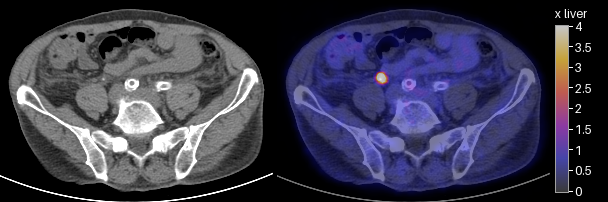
[18F]FDG PET/CT, axial view; left: CT; right: fused PET/CT.
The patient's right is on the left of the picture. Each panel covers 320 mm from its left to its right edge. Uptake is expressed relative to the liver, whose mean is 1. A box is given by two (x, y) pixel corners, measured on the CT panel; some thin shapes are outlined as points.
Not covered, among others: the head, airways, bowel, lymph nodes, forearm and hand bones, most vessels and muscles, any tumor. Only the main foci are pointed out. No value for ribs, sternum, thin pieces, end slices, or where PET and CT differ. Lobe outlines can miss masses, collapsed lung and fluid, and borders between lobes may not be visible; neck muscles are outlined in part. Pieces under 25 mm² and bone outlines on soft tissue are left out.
Pelvis.
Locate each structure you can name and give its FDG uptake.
Anatomy and uptake:
- Left iliac artery: (153, 81)-(171, 90)
- Right common iliac artery: (125, 78)-(138, 89)
- Left iliac vein: (132, 87)-(161, 107)
- Right common iliac vein: (109, 84)-(123, 103)
- Left deep back muscles: (144, 157)-(171, 181); mean uptake 0.5 times the liver's
- Right deep back muscles: (109, 155)-(135, 181); mean uptake 0.6 times the liver's
- Left gluteus maximus: (198, 150)-(228, 169)
- Right gluteus maximus: (78, 166)-(86, 172)
- Left gluteus medius: outline (254, 90) (258, 93) (258, 102) (242, 128) (213, 153) (201, 155) (200, 146) (209, 128) (238, 109); mean uptake 0.4 times the liver's
- Right gluteus medius: outline (26, 109) (33, 110) (71, 134) (81, 146) (83, 158) (73, 157) (45, 136) (27, 116); mean uptake 0.5 times the liver's
- Left psoas: (166, 81)-(197, 114); mean uptake 0.4 times the liver's
- Left iliacus: outline (235, 81) (236, 91) (227, 105) (202, 121) (191, 122) (195, 115); mean uptake 0.4 times the liver's
- Right psoas: (77, 84)-(106, 114); mean uptake 0.4 times the liver's
- Right iliacus: outline (44, 101) (58, 108) (69, 109) (87, 125) (81, 126) (58, 116) (45, 106)
- Left ilium: outline (246, 69) (254, 71) (257, 80) (237, 106) (216, 117) (205, 128) (195, 149) (195, 162) (183, 177) (177, 178) (176, 158) (190, 128) (207, 122) (231, 103); mean uptake 0.5 times the liver's
- Right ilium: outline (22, 86) (29, 87) (49, 112) (88, 131) (103, 154) (105, 180) (97, 177) (86, 163) (86, 152) (69, 128) (18, 101) (17, 92); mean uptake 0.6 times the liver's
- Sacrum: outline (182, 127) (188, 130) (186, 137) (165, 151) (156, 149) (140, 163) (130, 153) (142, 157) (153, 149) (153, 140) (156, 137) and (91, 131)-(126, 150); mean uptake 0.7 times the liver's
- Vertebra: (114, 101)-(161, 132); mean uptake 0.7 times the liver's
Further areas of uptake in the abdomen or pelvis: (99, 72)-(110, 83); peak over 4 x liver, where the scale ends.